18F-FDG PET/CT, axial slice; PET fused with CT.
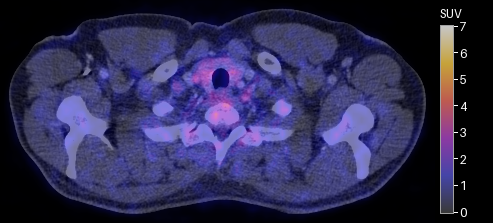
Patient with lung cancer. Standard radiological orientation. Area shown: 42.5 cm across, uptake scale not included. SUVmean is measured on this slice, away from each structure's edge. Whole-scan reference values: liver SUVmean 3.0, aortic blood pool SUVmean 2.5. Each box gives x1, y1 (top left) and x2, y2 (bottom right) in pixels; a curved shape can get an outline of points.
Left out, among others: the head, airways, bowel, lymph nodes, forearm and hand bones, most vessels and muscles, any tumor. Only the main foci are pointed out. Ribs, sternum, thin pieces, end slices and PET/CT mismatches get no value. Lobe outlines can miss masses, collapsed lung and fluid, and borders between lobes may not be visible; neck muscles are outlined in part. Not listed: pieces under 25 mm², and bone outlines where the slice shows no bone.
Level of the thoracic inlet.
Outlined structures:
Left thyroid lobe: x1=220 y1=59 x2=244 y2=84; SUVmean 2.2, below the liver
Right thyroid lobe: x1=197 y1=59 x2=219 y2=92; SUVmean 2.5, below the liver
Left deep back muscles: x1=226 y1=144 x2=257 y2=176; SUVmean 1.1
Right deep back muscles: x1=178 y1=144 x2=213 y2=173; SUVmean 1.2
Left clavicle: x1=257 y1=52 x2=280 y2=73; SUVmean 0.7
Right clavicle: x1=152 y1=60 x2=177 y2=82; SUVmean 0.8
Left scapula: x1=322 y1=104 x2=373 y2=178; SUVmean 1.2
Right scapula: x1=57 y1=95 x2=107 y2=177; SUVmean 1.2
Vertebrae (parts of two levels): x1=204 y1=103 x2=237 y2=123 and x1=183 y1=124 x2=211 y2=145 and x1=231 y1=127 x2=260 y2=145 and outline 231,134 240,134 240,136 228,146 218,166 215,144 211,140 204,139 204,135 213,135 218,141 223,141; SUVmean 2.4
Right ribs: x1=154 y1=103 x2=172 y2=114 and x1=146 y1=122 x2=196 y2=140
Left ribs: x1=272 y1=103 x2=290 y2=114 and x1=248 y1=126 x2=291 y2=140